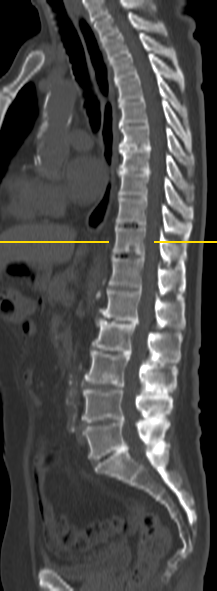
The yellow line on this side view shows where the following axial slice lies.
The slice is at T11.
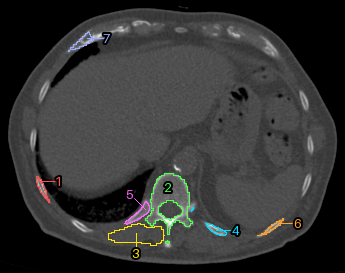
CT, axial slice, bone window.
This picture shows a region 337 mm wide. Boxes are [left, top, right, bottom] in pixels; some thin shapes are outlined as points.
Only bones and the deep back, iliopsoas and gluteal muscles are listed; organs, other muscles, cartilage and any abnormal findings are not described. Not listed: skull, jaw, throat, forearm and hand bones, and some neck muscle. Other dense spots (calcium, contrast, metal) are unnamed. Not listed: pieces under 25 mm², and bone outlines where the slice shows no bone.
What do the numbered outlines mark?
1: right rib 9
2: T11
3: right paraspinal muscles
4: left rib 11
5: right rib 11
6: left rib 10
7: right rib 6
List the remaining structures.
Left rib 6: [266, 46, 277, 54]
Left rib 7: [299, 90, 307, 109]
Left rib 8: [308, 135, 312, 152]
Left rib 9: [302, 173, 310, 195]
Right rib 7: [39, 79, 49, 100]
Right rib 8: [30, 129, 35, 149]
Right rib 10: [71, 220, 90, 231]
Left paraspinal muscles: [173, 226, 230, 251]